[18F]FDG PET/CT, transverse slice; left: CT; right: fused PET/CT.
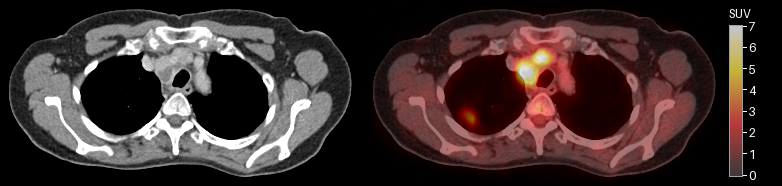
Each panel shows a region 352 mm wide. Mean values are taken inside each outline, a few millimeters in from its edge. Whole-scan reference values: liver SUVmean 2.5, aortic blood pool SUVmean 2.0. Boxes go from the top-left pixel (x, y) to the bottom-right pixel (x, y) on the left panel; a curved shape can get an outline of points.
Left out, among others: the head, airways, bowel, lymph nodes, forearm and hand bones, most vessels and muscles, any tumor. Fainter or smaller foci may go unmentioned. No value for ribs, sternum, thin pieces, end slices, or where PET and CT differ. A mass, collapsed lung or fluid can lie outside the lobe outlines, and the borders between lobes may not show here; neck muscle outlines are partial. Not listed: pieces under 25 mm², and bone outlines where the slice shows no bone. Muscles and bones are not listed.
The slice passes through the chest.
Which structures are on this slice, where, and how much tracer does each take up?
On this slice:
- Left upper lobe: (189, 54) to (267, 137); SUVmean 0.5, well below the liver
- Right upper lobe: (81, 54) to (162, 133); SUVmean 0.6, well below the liver
- Aorta: (198, 77) to (205, 84)
There is a focus of increased uptake in the chest, near the midline, next to the right upper lobe (peak above SUV 7, the top of the scale), at (151, 49) to (187, 87). There is a focus of increased uptake in the right lung field, in or next to the right upper lobe (peak SUV 4.5 in this picture), at (102, 113) to (110, 122).